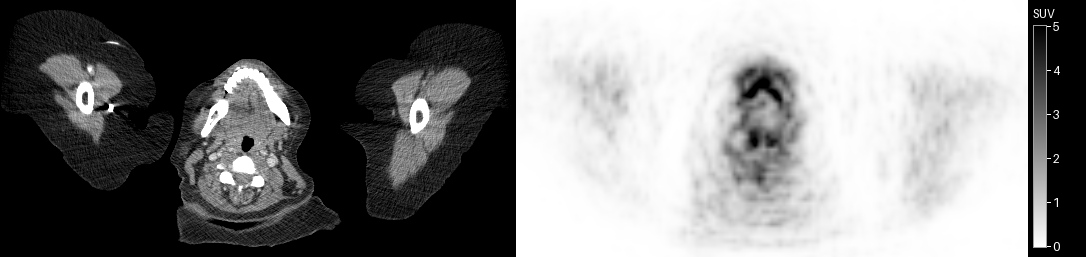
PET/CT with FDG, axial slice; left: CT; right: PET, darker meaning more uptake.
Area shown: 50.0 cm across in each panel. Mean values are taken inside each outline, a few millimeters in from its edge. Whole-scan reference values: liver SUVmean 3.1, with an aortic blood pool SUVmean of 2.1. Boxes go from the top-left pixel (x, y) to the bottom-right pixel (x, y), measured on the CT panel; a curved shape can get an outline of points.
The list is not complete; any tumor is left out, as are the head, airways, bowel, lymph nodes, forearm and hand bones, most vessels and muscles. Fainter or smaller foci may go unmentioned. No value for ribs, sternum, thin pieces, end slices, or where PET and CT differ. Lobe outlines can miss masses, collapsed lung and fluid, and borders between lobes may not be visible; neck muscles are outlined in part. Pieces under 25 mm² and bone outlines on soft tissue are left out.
Level of the upper cervical spine.
Left humerus (410, 98) to (428, 132): mean SUV 0.8. The right humerus is at (76, 81) to (93, 113), mean SUV 0.8. Cervical vertebrae (parts of two levels): (234, 156) to (253, 170) and (220, 171) to (230, 180) and (221, 176) to (233, 184) and (254, 176) to (263, 186) and (252, 179) to (260, 186).
There is a focus of increased uptake at the level of the upper neck, over 4 cm in front of the spine, near the midline (peak above the display maximum of SUV 5), at (226, 76) to (265, 102). A focus of increased uptake lies at the level of the upper neck, near the midline, in front of the spine, at (234, 132) to (241, 146); peak above the display maximum of SUV 5. There is a focus of increased uptake at the level of the upper neck, left of the midline, in front of the spine (SUV up to 4.6 here), at (253, 140) to (260, 145).